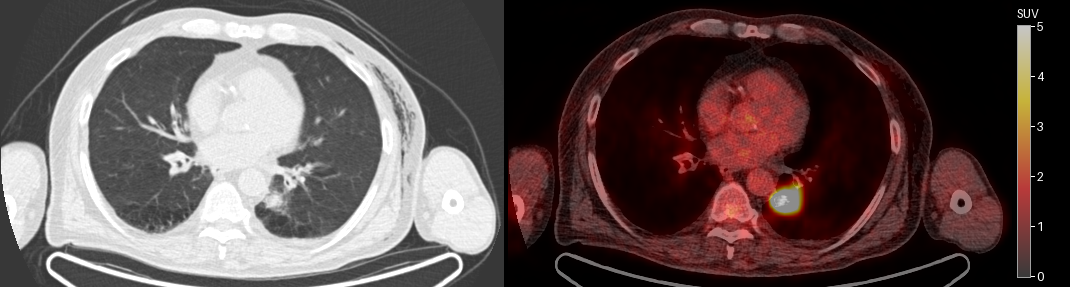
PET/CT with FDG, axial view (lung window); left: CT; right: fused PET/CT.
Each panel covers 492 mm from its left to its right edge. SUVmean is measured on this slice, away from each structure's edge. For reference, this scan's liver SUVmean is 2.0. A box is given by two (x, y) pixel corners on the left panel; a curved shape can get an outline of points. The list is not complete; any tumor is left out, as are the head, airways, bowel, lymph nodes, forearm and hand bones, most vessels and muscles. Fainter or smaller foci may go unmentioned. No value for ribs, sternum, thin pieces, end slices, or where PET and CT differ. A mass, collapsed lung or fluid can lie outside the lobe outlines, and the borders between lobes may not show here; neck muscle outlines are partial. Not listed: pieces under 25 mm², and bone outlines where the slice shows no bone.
The slice passes through the chest.
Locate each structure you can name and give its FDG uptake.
[{"structure": "left lower lobe", "location": "(262, 145)-(380, 241) and (271, 174)-(285, 181) and (254, 204)-(258, 212)", "uptake": "SUVmean 0.4, well below the liver"}, {"structure": "right lower lobe", "location": "(89, 147)-(213, 233) and (183, 144)-(196, 156)", "uptake": "SUVmean 0.3, well below the liver"}, {"structure": "right middle lobe", "location": "(87, 39)-(240, 155)", "uptake": "SUVmean 0.4, well below the liver"}, {"structure": "left upper lobe", "location": "(257, 43)-(380, 158)", "uptake": "SUVmean 0.3, well below the liver"}, {"structure": "right upper lobe", "location": "(144, 36)-(191, 49)"}, {"structure": "myocardium", "location": "(252, 90)-(305, 147)", "uptake": "SUVmean 1.0, below the liver"}, {"structure": "left atrium", "location": "(203, 128)-(273, 167)", "uptake": "SUVmean 1.5, below the liver"}, {"structure": "right atrium", "location": "(186, 80)-(220, 132)", "uptake": "SUVmean 1.2, below the liver"}, {"structure": "left ventricle", "location": "(248, 110)-(288, 139)", "uptake": "SUVmean 1.4, below the liver"}, {"structure": "right ventricle", "location": "(224, 67)-(285, 104)", "uptake": "SUVmean 1.2, below the liver"}, {"structure": "aorta", "location": "(238, 168)-(267, 195) and (223, 107)-(243, 129)", "uptake": "SUVmean 1.6, below the liver"}, {"structure": "left deep back muscles", "location": "(228, 241)-(277, 263)", "uptake": "SUVmean 0.8"}, {"structure": "right deep back muscles", "location": "(169, 239)-(216, 260)", "uptake": "SUVmean 0.7"}, {"structure": "left humerus", "location": "(442, 190)-(463, 213)", "uptake": "SUVmean 0.5"}, {"structure": "right humerus", "location": "(5, 196)-(15, 217)"}, {"structure": "sternum", "location": "(230, 26)-(257, 37)"}, {"structure": "vertebrae (parts of two levels)", "location": "(204, 185)-(243, 221) and (200, 228)-(245, 241) and (220, 245)-(225, 256)", "uptake": "SUVmean 1.6"}, {"structure": "right ribs", "location": "(106, 50)-(128, 69) and (80, 96)-(91, 124) and outline (81, 154) (85, 156) (90, 168) (94, 189) (103, 210) (123, 232) (106, 218) (92, 198) (81, 167)"}, {"structure": "left ribs", "location": "(348, 60)-(371, 86) and (383, 120)-(391, 153) and outline (374, 188) (376, 189) (370, 204) (354, 226) (330, 246) (312, 252) (337, 236) and (242, 214)-(252, 232)"}]
There is a focus of increased uptake in the left lung field, in or next to the left lower lobe (peak above SUV 5, the top of the scale), at (261, 183)-(293, 214).